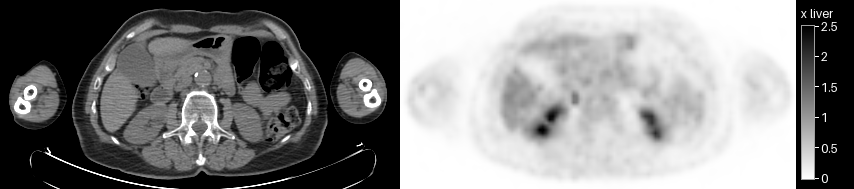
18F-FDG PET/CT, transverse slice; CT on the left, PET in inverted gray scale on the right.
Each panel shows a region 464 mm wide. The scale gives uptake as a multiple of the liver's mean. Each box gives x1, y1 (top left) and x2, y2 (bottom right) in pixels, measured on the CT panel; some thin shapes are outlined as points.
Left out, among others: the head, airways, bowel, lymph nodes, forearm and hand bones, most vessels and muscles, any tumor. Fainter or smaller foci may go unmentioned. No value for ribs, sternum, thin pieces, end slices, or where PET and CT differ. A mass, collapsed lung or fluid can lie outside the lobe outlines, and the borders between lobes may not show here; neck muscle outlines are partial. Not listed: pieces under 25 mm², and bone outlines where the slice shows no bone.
Abdominal level.
[{"structure": "gallbladder", "location": "x1=118 y1=45 x2=155 y2=86", "uptake": "mean uptake 0.3 times the liver's"}, {"structure": "left kidney", "location": "x1=234 y1=106 x2=263 y2=141", "uptake": "mean uptake 1.5 times the liver's"}, {"structure": "right kidney", "location": "x1=124 y1=105 x2=164 y2=143", "uptake": "mean uptake 1.6 times the liver's"}, {"structure": "liver", "location": "x1=100 y1=69 x2=138 y2=131 and x1=147 y1=37 x2=193 y2=57 and x1=138 y1=41 x2=144 y2=48", "uptake": "here 0.9 times the whole liver's mean"}, {"structure": "pancreas", "location": "x1=171 y1=56 x2=201 y2=80", "uptake": "mean uptake 0.6 times the liver's"}, {"structure": "stomach", "location": "x1=161 y1=35 x2=232 y2=64", "uptake": "mean uptake 0.6 times the liver's"}, {"structure": "aorta", "location": "x1=194 y1=69 x2=211 y2=86", "uptake": "mean uptake 0.8 times the liver's"}, {"structure": "inferior vena cava", "location": "x1=175 y1=77 x2=191 y2=89"}, {"structure": "left deep back muscles", "location": "x1=206 y1=140 x2=249 y2=168", "uptake": "mean uptake 0.3 times the liver's"}, {"structure": "right deep back muscles", "location": "x1=144 y1=140 x2=195 y2=169", "uptake": "mean uptake 0.4 times the liver's"}, {"structure": "left psoas", "location": "x1=222 y1=101 x2=230 y2=127"}, {"structure": "right psoas", "location": "x1=166 y1=104 x2=177 y2=127"}, {"structure": "vertebrae (parts of two levels)", "location": "x1=163 y1=92 x2=233 y2=143 and x1=197 y1=155 x2=203 y2=164", "uptake": "mean uptake 0.6 times the liver's"}, {"structure": "right ribs", "location": "x1=95 y1=78 x2=99 y2=88 and x1=92 y1=103 x2=94 y2=111 and x1=112 y1=137 x2=117 y2=143"}, {"structure": "left ribs", "location": "x1=291 y1=63 x2=299 y2=72 and x1=305 y1=79 x2=310 y2=89 and x1=307 y1=102 x2=311 y2=113 and x1=282 y1=136 x2=289 y2=141"}]
On PET there is increased uptake at x1=137 y1=125 x2=146 y2=134 and x1=147 y1=111 x2=156 y2=120, in or next to the right kidney (highest among them: peak over 2.5 x liver, where the scale ends).